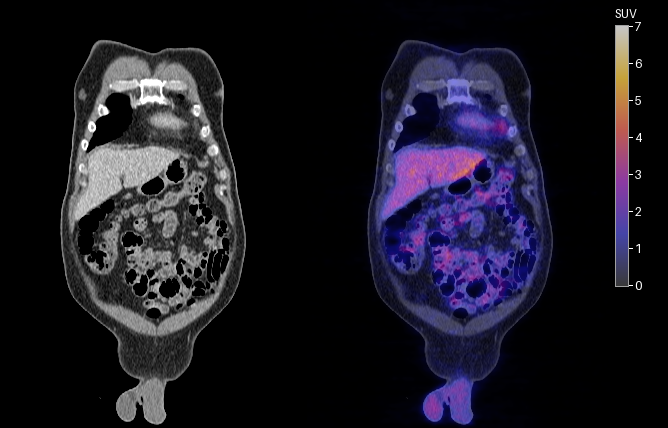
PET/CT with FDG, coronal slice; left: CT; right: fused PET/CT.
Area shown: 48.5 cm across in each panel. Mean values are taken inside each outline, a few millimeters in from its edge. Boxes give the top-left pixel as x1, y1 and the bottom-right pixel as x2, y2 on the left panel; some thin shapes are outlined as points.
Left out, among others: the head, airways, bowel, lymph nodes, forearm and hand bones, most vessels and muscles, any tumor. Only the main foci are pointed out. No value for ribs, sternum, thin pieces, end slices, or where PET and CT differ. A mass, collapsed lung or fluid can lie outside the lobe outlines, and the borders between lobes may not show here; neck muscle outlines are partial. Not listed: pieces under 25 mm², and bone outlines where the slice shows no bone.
The plane lies in the front part of the trunk.
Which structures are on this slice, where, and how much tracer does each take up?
Liver x1=75 y1=146 x2=177 y2=219: SUVmean 2.7. Right middle lobe, x1=89 y1=96 x2=130 y2=147, SUVmean 0.3. Right upper lobe: x1=117 y1=96 x2=121 y2=97. Stomach, x1=136 y1=158 x2=186 y2=194, SUVmean 0.7; within 1 cm of its outline or inside it: peak SUV 4.6 in this picture. Right ventricle: x1=151 y1=113 x2=187 y2=136. The sternum is at x1=139 y1=79 x2=163 y2=102. Right ribs at x1=99 y1=105 x2=103 y2=115 and x1=89 y1=122 x2=95 y2=130 and x1=82 y1=139 x2=88 y2=149. Left ribs at x1=197 y1=105 x2=199 y2=114 and x1=203 y1=128 x2=208 y2=134 and x1=214 y1=146 x2=217 y2=151.